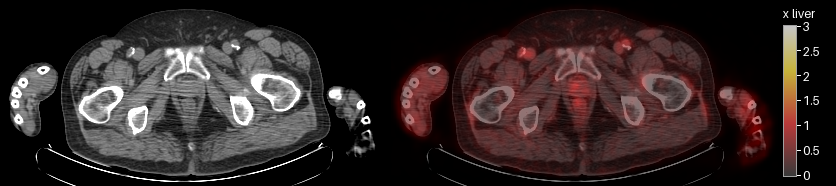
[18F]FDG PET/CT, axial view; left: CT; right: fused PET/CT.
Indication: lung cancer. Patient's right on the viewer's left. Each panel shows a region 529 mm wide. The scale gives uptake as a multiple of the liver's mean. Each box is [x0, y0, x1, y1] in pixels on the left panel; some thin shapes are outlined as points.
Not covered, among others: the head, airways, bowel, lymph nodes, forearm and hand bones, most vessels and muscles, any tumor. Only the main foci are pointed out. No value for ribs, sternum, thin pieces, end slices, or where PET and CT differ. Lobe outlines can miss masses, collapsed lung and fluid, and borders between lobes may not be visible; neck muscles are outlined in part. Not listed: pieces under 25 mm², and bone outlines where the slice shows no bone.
Pelvis.
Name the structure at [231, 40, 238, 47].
Left femoral artery.
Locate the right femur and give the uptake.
At [79, 85, 123, 122]; mean uptake 0.2 times the liver's.
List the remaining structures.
Left femur: [251, 72, 299, 111]; mean uptake 0.1 times the liver's
Right femoral artery: [127, 48, 133, 55]
Right iliopsoas: [104, 60, 129, 79]; mean uptake 0.3 times the liver's
Left pubic bone: [186, 48, 209, 79]; mean uptake 0.3 times the liver's
Right pubic bone: [164, 49, 184, 80]; mean uptake 0.3 times the liver's
Left ischium: [230, 96, 252, 125]; mean uptake 0.2 times the liver's
Right femoral vein: [134, 48, 143, 58]
Left iliopsoas: [240, 47, 271, 68]; mean uptake 0.3 times the liver's
Left gluteus maximus: [204, 108, 313, 159]; mean uptake 0.2 times the liver's
Right gluteus maximus: [84, 130, 179, 161]; mean uptake 0.3 times the liver's
Right ischium: [128, 106, 147, 134]; mean uptake 0.2 times the liver's
Left femoral vein: [223, 43, 231, 53]